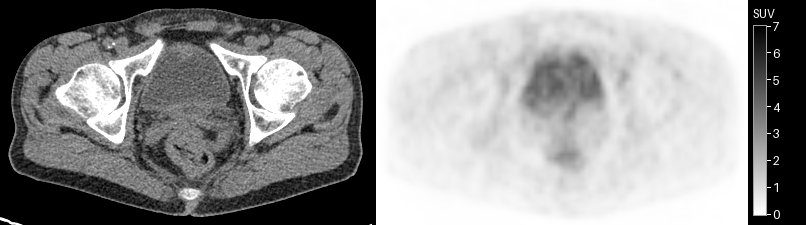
FDG PET/CT, axial view; left: CT; right: PET, darker meaning more uptake.
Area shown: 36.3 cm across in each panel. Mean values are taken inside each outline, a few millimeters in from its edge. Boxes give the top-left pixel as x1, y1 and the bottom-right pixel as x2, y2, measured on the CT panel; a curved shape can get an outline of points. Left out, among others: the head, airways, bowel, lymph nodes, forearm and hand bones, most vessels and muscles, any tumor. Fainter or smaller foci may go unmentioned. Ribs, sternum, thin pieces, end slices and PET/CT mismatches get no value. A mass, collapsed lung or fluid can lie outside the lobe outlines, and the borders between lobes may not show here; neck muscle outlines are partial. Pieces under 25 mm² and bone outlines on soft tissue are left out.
Pelvis.
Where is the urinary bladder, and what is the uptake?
At x1=141 y1=46 x2=229 y2=115; peak SUV 4.5 in this picture.
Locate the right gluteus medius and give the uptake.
At x1=23 y1=90 x2=45 y2=127; SUVmean 0.9.
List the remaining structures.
Left femur: x1=254 y1=58 x2=312 y2=112; SUVmean 0.8
Right iliopsoas: x1=71 y1=42 x2=102 y2=58; SUVmean 0.8
Left gluteus medius: x1=319 y1=98 x2=342 y2=131
Left femoral vein: x1=245 y1=36 x2=258 y2=51
Left gluteus minimus: outline 325,84 329,90 326,104 316,113 315,117 310,120 303,120 303,115 316,103
Left femoral artery: x1=259 y1=35 x2=269 y2=44
Right gluteus minimus: x1=39 y1=104 x2=55 y2=120
Right gluteus maximus: x1=26 y1=133 x2=167 y2=198; SUVmean 0.6
Left iliopsoas: x1=271 y1=36 x2=306 y2=55; SUVmean 0.8
Right femoral vein: x1=116 y1=38 x2=127 y2=51
Coccyx or lowest sacrum: x1=182 y1=189 x2=198 y2=198
Left hip bone around the acetabulum: outline 210,42 239,55 264,56 265,64 258,74 254,72 250,76 249,86 250,91 255,90 268,107 292,113 293,117 278,131 250,144 251,119 242,84 238,77 226,71 211,51; SUVmean 1.2
Right hip bone around the acetabulum: outline 157,39 164,42 164,49 152,69 133,82 125,115 124,137 118,143 109,140 88,124 91,116 108,112 125,91 123,79 112,67 109,69 109,61 139,55 152,47; SUVmean 1.4
Left gluteus maximus: x1=216 y1=130 x2=346 y2=197; SUVmean 0.6
Right femoral artery: x1=103 y1=38 x2=113 y2=47
Right femur: x1=54 y1=63 x2=120 y2=118; SUVmean 0.9
On PET there is increased uptake at x1=154 y1=63 x2=187 y2=93, x1=199 y1=58 x2=209 y2=67 and x1=213 y1=74 x2=221 y2=91, in or next to the urinary bladder (highest among them: peak SUV 4.5 in this picture).